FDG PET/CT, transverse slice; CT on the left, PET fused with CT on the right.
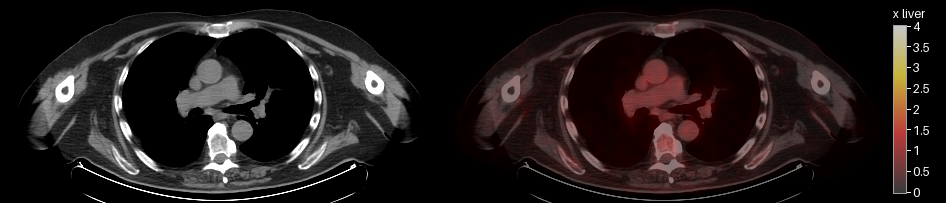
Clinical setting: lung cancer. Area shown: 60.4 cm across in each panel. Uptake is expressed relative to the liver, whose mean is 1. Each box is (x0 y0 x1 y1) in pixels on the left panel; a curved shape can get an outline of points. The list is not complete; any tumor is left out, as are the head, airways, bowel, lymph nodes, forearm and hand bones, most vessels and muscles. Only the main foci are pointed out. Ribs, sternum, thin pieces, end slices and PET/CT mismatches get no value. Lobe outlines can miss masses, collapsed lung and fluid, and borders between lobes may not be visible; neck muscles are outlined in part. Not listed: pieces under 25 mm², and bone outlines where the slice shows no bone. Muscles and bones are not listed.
Thoracic level.
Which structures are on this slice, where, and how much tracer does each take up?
The left lower lobe is at (240 106 311 160), mean uptake 0.2 times the liver's. Right lower lobe (138 116 213 165): mean uptake 0.3 times the liver's. The left upper lobe is at (217 29 313 108), mean uptake 0.2 times the liver's. Right upper lobe (123 33 214 135): mean uptake 0.2 times the liver's. Aorta, (197 59 220 83) and (231 119 252 141), mean uptake 0.7 times the liver's. Pulmonary artery (183 77 239 107) and (256 104 265 117): mean uptake 0.8 times the liver's.